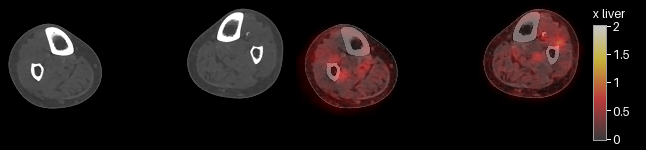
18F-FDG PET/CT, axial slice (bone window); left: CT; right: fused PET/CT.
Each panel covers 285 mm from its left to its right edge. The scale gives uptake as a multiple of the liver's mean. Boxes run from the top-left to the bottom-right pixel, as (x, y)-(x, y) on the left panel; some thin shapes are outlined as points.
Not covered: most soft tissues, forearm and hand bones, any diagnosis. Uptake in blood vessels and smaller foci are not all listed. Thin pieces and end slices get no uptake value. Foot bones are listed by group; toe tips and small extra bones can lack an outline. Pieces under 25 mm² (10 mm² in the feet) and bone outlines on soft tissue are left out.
The slice passes through the lower legs.
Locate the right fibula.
At (30, 62)-(43, 80).
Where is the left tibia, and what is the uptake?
At (218, 10)-(244, 43); mean uptake 0.1 times the liver's.
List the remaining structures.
Right tibia: (44, 26)-(74, 55); mean uptake 0.2 times the liver's
Left fibula: (250, 46)-(263, 63)